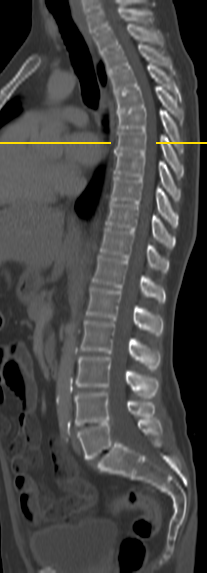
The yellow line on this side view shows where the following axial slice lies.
The slice is at T7.
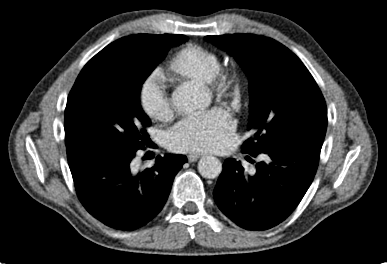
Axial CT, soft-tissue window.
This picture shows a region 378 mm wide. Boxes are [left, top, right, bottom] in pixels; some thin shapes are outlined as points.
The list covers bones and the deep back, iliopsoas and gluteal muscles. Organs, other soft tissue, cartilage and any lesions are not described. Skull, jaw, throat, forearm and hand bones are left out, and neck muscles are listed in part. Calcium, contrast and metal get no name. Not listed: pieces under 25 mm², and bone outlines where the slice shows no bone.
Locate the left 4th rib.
At [298, 53, 323, 86].
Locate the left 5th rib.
At [329, 105, 335, 124].
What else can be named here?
Sternum: [174, 22, 217, 34]
Right deep back muscles: [155, 224, 188, 244]
Part of T6: [189, 227, 194, 237]
Left 6th rib: [321, 137, 331, 163]
T7 vertebra: [170, 171, 221, 230]
Left scapula: [335, 147, 359, 186]
Left 7th rib: [286, 181, 317, 226]
Left deep back muscles: [196, 225, 228, 244]
Right 7th rib: [61, 159, 72, 192]
Right 6th rib: [55, 119, 63, 141]
Right 4th rib: [81, 36, 112, 64]
Right scapula: [26, 139, 42, 179]
Right 5th rib: [58, 93, 66, 110]